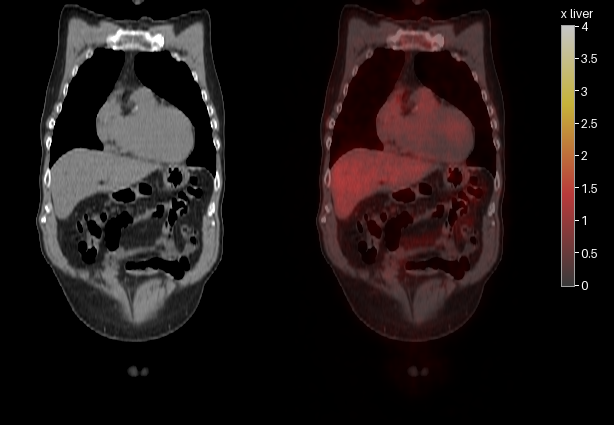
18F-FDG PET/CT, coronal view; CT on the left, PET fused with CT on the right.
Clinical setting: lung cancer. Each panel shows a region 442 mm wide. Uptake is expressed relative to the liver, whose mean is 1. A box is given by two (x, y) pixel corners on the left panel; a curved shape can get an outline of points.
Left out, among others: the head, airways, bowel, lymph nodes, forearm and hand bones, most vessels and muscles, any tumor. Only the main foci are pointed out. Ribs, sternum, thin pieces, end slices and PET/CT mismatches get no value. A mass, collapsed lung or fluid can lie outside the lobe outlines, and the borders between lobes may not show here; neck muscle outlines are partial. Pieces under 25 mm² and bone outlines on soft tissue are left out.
The plane lies in the front part of the trunk.
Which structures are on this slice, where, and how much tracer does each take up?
Outlined structures:
- Liver: (50, 150)-(161, 218); mean uptake on this slice 0.9 times the whole liver's mean
- Right lower lobe: (50, 156)-(56, 165)
- Right middle lobe: (50, 97)-(105, 155); mean uptake 0.3 times the liver's
- Left upper lobe: outline (164, 50) (168, 50) (176, 62) (184, 62) (184, 65) (190, 69) (191, 77) (199, 87) (211, 128) (211, 140) (214, 150) (214, 168) (211, 171) (207, 165) (190, 165) (188, 161) (196, 143) (195, 125) (190, 116) (186, 115) (186, 112) (179, 108) (178, 105) (173, 105) (165, 96) (160, 96) (159, 93) (156, 93) (152, 86) (147, 86) (137, 74) (135, 62) (139, 53) (163, 53); mean uptake 0.2 times the liver's
- Right upper lobe: (66, 50)-(123, 99); mean uptake 0.2 times the liver's
- Stomach: (162, 166)-(189, 190) and (109, 184)-(151, 202); mean uptake 0.4 times the liver's
- Myocardium: (143, 106)-(194, 161); mean uptake 0.5 times the liver's
- Right atrium: (96, 97)-(123, 149); mean uptake 0.7 times the liver's
- Left ventricle: (155, 112)-(188, 155); mean uptake 0.5 times the liver's
- Right ventricle: (120, 94)-(155, 158); mean uptake 0.6 times the liver's
- Pulmonary artery: (138, 87)-(149, 93)
- Sternum: (112, 28)-(155, 49)
- Right ribs: (86, 50)-(91, 58) and (73, 66)-(77, 74) and (63, 84)-(67, 96) and (57, 103)-(61, 111) and (50, 119)-(54, 127) and (46, 137)-(50, 149) and (44, 169)-(49, 186)
- Left ribs: (173, 53)-(178, 58) and (192, 72)-(196, 80) and (202, 91)-(206, 99) and (208, 106)-(212, 115) and (211, 122)-(215, 127) and (214, 141)-(219, 149) and (214, 172)-(219, 190) and (209, 203)-(213, 208)